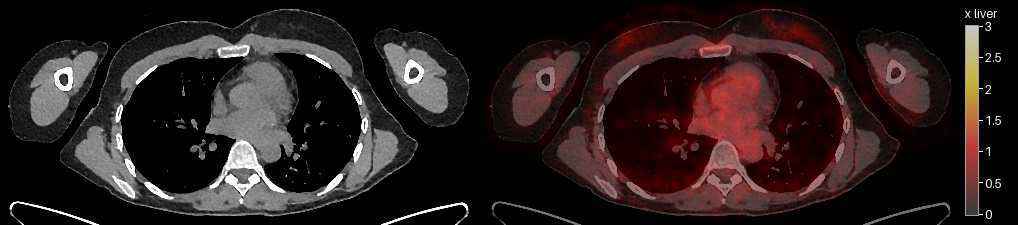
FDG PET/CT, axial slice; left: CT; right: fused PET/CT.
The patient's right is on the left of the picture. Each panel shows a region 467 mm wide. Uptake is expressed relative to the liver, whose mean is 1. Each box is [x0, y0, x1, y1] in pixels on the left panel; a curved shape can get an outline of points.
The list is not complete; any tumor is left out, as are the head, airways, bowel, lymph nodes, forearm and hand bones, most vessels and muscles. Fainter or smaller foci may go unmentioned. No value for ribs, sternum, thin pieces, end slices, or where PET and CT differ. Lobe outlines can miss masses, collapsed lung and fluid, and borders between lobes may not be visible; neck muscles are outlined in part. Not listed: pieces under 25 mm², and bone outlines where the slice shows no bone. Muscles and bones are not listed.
Chest.
| Structure | Location | Uptake |
|---|---|---|
| left lower lobe | [265, 137, 353, 191] | mean uptake 0.3 times the liver's |
| right lower lobe | [129, 134, 234, 193] and [201, 144, 206, 151] | mean uptake 0.3 times the liver's |
| right middle lobe | [121, 87, 209, 152] | mean uptake 0.2 times the liver's |
| left upper lobe | [276, 53, 361, 148] | mean uptake 0.2 times the liver's |
| right upper lobe | [135, 57, 240, 95] | mean uptake 0.2 times the liver's |
| myocardium | [264, 89, 291, 111] | - |
| left atrium | [223, 109, 276, 136] | mean uptake 0.8 times the liver's |
| right atrium | [215, 91, 222, 100] | - |
| right ventricle | [244, 63, 283, 91] | mean uptake 0.7 times the liver's |
| aorta | [230, 83, 258, 110] and [261, 142, 281, 162] | mean uptake 0.9 times the liver's |